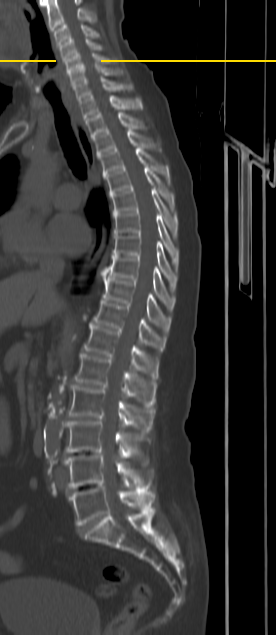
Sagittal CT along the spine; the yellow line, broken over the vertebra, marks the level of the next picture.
The slice is at C5.
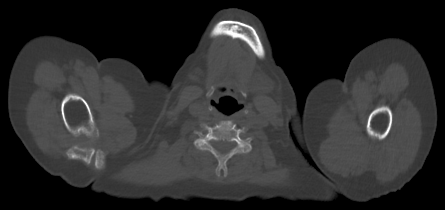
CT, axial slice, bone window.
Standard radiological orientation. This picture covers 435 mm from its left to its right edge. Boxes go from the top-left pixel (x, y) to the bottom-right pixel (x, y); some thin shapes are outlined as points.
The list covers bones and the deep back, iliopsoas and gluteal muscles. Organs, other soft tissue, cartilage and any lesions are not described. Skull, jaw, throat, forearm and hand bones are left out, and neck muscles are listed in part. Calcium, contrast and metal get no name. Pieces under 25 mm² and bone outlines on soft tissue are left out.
C5 vertebra at (194, 122) to (251, 175). The right clavicle is at (95, 151) to (104, 167). Left humerus at (367, 105) to (392, 139). Right humerus: (61, 93) to (96, 138). The right scapula is at (66, 143) to (94, 162). Left deep back muscles (part): (230, 157) to (250, 176). The right deep back muscles (part) are at (188, 156) to (209, 171).